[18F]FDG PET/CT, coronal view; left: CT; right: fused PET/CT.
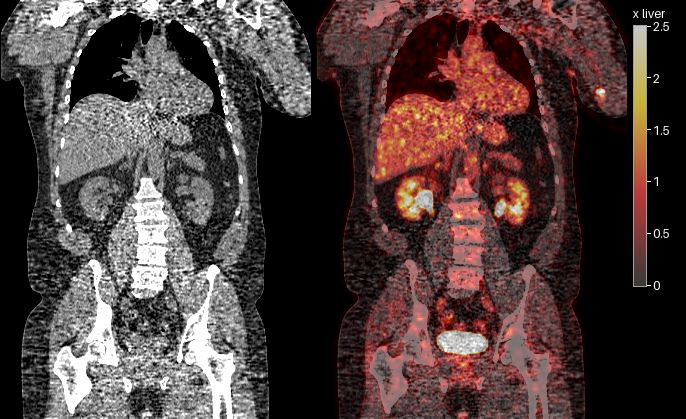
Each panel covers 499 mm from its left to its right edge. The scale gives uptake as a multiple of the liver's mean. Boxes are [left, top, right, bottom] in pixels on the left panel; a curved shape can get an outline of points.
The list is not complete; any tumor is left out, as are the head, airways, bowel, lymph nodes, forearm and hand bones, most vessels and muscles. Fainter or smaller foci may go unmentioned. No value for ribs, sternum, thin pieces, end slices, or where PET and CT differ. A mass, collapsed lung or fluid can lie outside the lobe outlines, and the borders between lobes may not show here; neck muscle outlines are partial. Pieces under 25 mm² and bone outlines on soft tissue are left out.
The plane lies in the middle of the trunk.
[{"structure": "left adrenal gland", "location": "[166, 160, 173, 170]"}, {"structure": "right adrenal gland", "location": "[121, 160, 131, 169]"}, {"structure": "urinary bladder", "location": "[124, 334, 168, 349]", "uptake": "peak above 2.5 times the liver's mean, the top of the scale"}, {"structure": "left kidney", "location": "[185, 177, 213, 226] and [178, 174, 187, 184]", "uptake": "mean uptake 1.5 times the liver's"}, {"structure": "right kidney", "location": "[79, 177, 107, 220]", "uptake": "mean uptake 1.6 times the liver's"}, {"structure": "liver", "location": "[58, 95, 148, 185]", "uptake": "mean uptake on this slice 1.0 times the whole liver's mean"}, {"structure": "right lower lobe", "location": "[69, 86, 135, 110]", "uptake": "mean uptake 0.3 times the liver's"}, {"structure": "right middle lobe", "location": "[71, 72, 132, 88]", "uptake": "mean uptake 0.3 times the liver's"}, {"structure": "left upper lobe", "location": "outline 172,22 178,23 188,34 195,37 205,47 207,56 213,64 213,72 218,82 223,118 218,113 210,110 214,103 211,89 202,81 197,80 185,68 182,57 171,43 168,36 168,28", "uptake": "mean uptake 0.2 times the liver's"}, {"structure": "right upper lobe", "location": "[74, 15, 139, 77]", "uptake": "mean uptake 0.2 times the liver's"}, {"structure": "pancreas", "location": "[179, 154, 204, 172]", "uptake": "mean uptake 0.6 times the liver's"}, {"structure": "spleen", "location": "[219, 148, 224, 160]"}, {"structure": "stomach", "location": "[160, 125, 192, 146]", "uptake": "mean uptake 0.9 times the liver's; in or next to it: peak uptake 2.2 times the liver's mean"}, {"structure": "myocardium", "location": "outline 185,78 199,79 208,86 212,92 212,102 207,110 195,115 174,115 166,109 164,100 172,108 179,111 193,110 205,102 204,89 199,84 191,81 180,81", "uptake": "mean uptake 0.8 times the liver's"}, {"structure": "left atrium", "location": "[141, 72, 172, 97]", "uptake": "mean uptake 0.9 times the liver's"}, {"structure": "right atrium", "location": "[141, 92, 157, 104]", "uptake": "mean uptake 1.1 times the liver's"}, {"structure": "left ventricle", "location": "[166, 82, 205, 110]", "uptake": "mean uptake 0.9 times the liver's"}, {"structure": "aorta", "location": "[147, 141, 160, 179] and [146, 41, 165, 61]", "uptake": "mean uptake 0.8 times the liver's"}, {"structure": "left iliac vein", "location": "[168, 294, 175, 308]"}, {"structure": "inferior vena cava", "location": "[132, 101, 151, 124] and [127, 138, 137, 159]", "uptake": "mean uptake 1.0 times the liver's"}, {"structure": "portal and splenic vein", "location": "[170, 154, 181, 157]"}, {"structure": "pulmonary artery", "location": "[143, 51, 176, 68]", "uptake": "mean uptake 0.8 times the liver's"}, {"structure": "left gluteus medius", "location": "[214, 274, 243, 346]", "uptake": "mean uptake 0.3 times the liver's"}, {"structure": "right gluteus medius", "location": "[53, 265, 92, 351]", "uptake": "mean uptake 0.3 times the liver's"}, {"structure": "left gluteus minimus", "location": "[207, 309, 225, 349]", "uptake": "mean uptake 0.4 times the liver's"}, {"structure": "right gluteus minimus", "location": "outline 92,306 95,306 93,327 79,345 72,346 79,336", "uptake": "mean uptake 0.3 times the liver's"}, {"structure": "left iliopsoas", "location": "[164, 202, 205, 315]", "uptake": "mean uptake 0.2 times the liver's"}, {"structure": "right psoas", "location": "[108, 202, 135, 277]", "uptake": "mean uptake 0.2 times the liver's"}, {"structure": "right iliopsoas", "location": "[101, 265, 115, 301]", "uptake": "mean uptake 0.2 times the liver's"}, {"structure": "left ilium and acetabulum", "location": "outline 212,264 217,267 218,271 215,274 215,282 213,283 207,306 205,327 210,337 209,340 194,340 189,346 186,345 182,349 182,355 189,362 184,359 178,362 177,356 185,333 186,322 197,310 200,303 204,301 208,289 206,272", "uptake": "mean uptake 0.4 times the liver's"}, {"structure": "left inferior pubic (ischiopubic) ramus", "location": "[159, 377, 168, 390]"}, {"structure": "right ilium and acetabulum", "location": "[87, 259, 117, 367]", "uptake": "mean uptake 0.5 times the liver's"}, {"structure": "right inferior pubic (ischiopubic) ramus and ischium", "location": "[122, 378, 131, 392]"}, {"structure": "sacrum", "location": "[133, 293, 142, 296]"}, {"structure": "left clavicle", "location": "[193, 0, 203, 3]"}, {"structure": "right clavicle", "location": "[82, 0, 93, 2]"}, {"structure": "left femur", "location": "[186, 338, 234, 418]", "uptake": "mean uptake 0.2 times the liver's"}, {"structure": "right femur", "location": "[54, 341, 104, 414]", "uptake": "mean uptake 0.2 times the liver's"}, {"structure": "left humerus", "location": "[232, 0, 260, 28]", "uptake": "mean uptake 0.2 times the liver's"}, {"structure": "right humerus", "location": "[49, 4, 56, 12]"}, {"structure": "left scapula", "location": "[216, 0, 224, 6]"}, {"structure": "right scapula", "location": "[49, 0, 82, 27]", "uptake": "mean uptake 0.5 times the liver's"}, {"structure": "vertebrae (parts of six levels)", "location": "[140, 0, 159, 8] and [135, 179, 160, 198] and [132, 202, 165, 220] and [136, 226, 167, 242] and [136, 246, 166, 264] and [131, 267, 166, 289]", "uptake": "mean uptake 0.7 times the liver's"}, {"structure": "right ribs", "location": "[110, 10, 123, 17] and [88, 31, 95, 34] and [77, 50, 81, 55] and [70, 66, 73, 74] and [66, 81, 70, 87] and [65, 95, 68, 103] and [65, 113, 67, 122] and [61, 138, 62, 147] and [55, 166, 58, 176] and [56, 199, 59, 206] and [66, 226, 70, 230]"}, {"structure": "left ribs", "location": "[183, 25, 193, 31] and [204, 41, 209, 46] and [213, 59, 217, 65] and [218, 75, 221, 83] and [221, 89, 224, 97] and [223, 105, 227, 113] and [227, 122, 231, 131] and [233, 145, 237, 154] and [239, 176, 241, 182] and [235, 207, 239, 214]"}]
On PET there is increased uptake at [179, 201, 189, 216], [194, 202, 205, 213] and [206, 193, 209, 197], in or next to the left kidney (highest among them: peak above 2.5 times the liver's mean, the top of the scale). Increased uptake in or close to the right kidney lies at [85, 193, 95, 206], [92, 182, 98, 189] and [93, 190, 116, 214]; highest among them: peak above 2.5 times the liver's mean, the top of the scale. The bladder's uptake reaches beyond its CT outline.
A focus of increased uptake lies in or next to an arm or hand, at [280, 88, 288, 94]; peak above 2.5 times the liver's mean, the top of the scale.